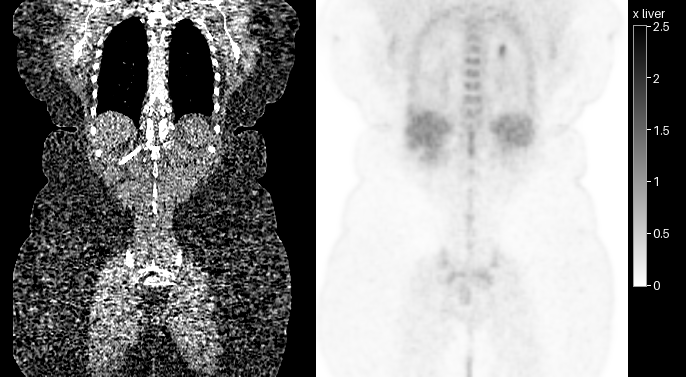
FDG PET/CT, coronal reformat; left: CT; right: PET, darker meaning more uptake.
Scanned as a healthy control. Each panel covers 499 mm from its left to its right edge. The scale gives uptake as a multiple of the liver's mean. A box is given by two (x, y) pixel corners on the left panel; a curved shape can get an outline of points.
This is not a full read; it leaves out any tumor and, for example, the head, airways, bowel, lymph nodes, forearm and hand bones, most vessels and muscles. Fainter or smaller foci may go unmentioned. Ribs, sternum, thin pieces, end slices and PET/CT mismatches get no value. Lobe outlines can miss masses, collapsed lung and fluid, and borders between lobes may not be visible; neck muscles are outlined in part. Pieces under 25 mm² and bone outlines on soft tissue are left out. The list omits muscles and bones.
The plane lies in the back part of the trunk.
| Structure | Location | Uptake |
|---|---|---|
| liver | (95, 111)-(134, 150) | mean uptake on this slice 1.0 times the whole liver's mean |
| lower lobe of the left lung | (168, 38)-(213, 121) | about 0.4 x liver |
| lower lobe of the right lung | (95, 47)-(146, 127) | about 0.4 x liver |
| upper lobe of the left lung | (172, 21)-(207, 47) | about 0.4 x liver |
| upper lobe of the right lung | (102, 18)-(146, 53) | about 0.3 x liver |
| spleen | (180, 114)-(211, 147) | about 0.9 x liver |